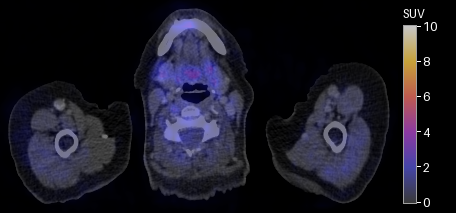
FDG PET/CT, axial slice; PET fused with CT.
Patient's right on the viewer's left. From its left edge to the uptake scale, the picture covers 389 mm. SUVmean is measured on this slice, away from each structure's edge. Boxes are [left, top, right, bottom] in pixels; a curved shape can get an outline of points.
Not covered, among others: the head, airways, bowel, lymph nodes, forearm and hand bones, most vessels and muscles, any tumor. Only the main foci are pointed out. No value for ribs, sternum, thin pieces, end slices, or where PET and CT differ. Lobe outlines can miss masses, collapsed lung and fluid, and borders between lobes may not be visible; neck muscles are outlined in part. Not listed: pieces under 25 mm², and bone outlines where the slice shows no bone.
Level of the middle cervical spine.
| Structure | Location | Uptake |
|---|---|---|
| left deep back muscles (part) | [200, 155, 216, 170] | - |
| right deep back muscles (part) | [168, 158, 181, 168] | - |
| left humerus | [324, 121, 346, 153] | SUVmean about 0.5 |
| right humerus | [55, 129, 77, 157] | SUVmean about 0.6 |
| cervical vertebrae (parts of three levels) | [182, 104, 199, 116] and [165, 115, 218, 140] and [186, 149, 199, 154] | - |
There is a focus of increased uptake at the level of the middle of the neck, near the midline, in front of the spine (peak SUV 3.2 in this picture), at [188, 72, 196, 77].